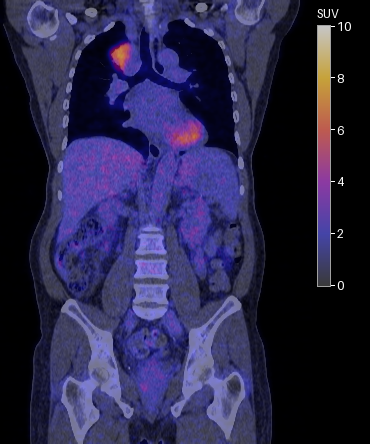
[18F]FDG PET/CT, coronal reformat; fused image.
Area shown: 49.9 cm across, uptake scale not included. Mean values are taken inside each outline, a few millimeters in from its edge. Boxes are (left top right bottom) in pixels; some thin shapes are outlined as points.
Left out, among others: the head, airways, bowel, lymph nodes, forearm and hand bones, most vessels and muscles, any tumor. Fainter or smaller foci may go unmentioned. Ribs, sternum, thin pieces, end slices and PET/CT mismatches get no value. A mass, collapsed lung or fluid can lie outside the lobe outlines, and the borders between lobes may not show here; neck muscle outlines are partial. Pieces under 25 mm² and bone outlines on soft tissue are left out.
The plane lies in the middle of the trunk.
[{"structure": "right adrenal gland", "location": "(127 180 134 192)"}, {"structure": "urinary bladder", "location": "(145 363 150 364)"}, {"structure": "left kidney", "location": "(182 200 210 243)", "uptake": "SUVmean 2.5"}, {"structure": "right kidney", "location": "(97 197 120 224)", "uptake": "SUVmean 2.3"}, {"structure": "liver", "location": "(58 139 140 241)", "uptake": "SUVmean 2.5"}, {"structure": "left lower lobe", "location": "(202 120 236 154)", "uptake": "SUVmean 0.5"}, {"structure": "right lower lobe", "location": "outline 117,105 121,105 122,111 128,112 128,119 123,122 123,125 139,131 146,139 147,154 145,156 128,141 110,138 109,136 82,136 68,141 68,127 93,118 105,120 112,115", "uptake": "SUVmean 0.7"}, {"structure": "right middle lobe", "location": "(68 90 116 126)", "uptake": "SUVmean 0.6"}, {"structure": "left upper lobe", "location": "(163 21 232 125)", "uptake": "SUVmean 0.6"}, {"structure": "right upper lobe", "location": "(71 22 126 93)", "uptake": "SUVmean 0.5"}, {"structure": "spleen", "location": "(183 148 237 218)", "uptake": "SUVmean 2.0"}, {"structure": "stomach", "location": "(179 161 193 183)", "uptake": "SUVmean 2.9"}, {"structure": "myocardium", "location": "(176 122 203 145)", "uptake": "SUVmean 4.9"}, {"structure": "left atrium", "location": "(130 92 177 136)", "uptake": "SUVmean 2.1"}, {"structure": "aorta", "location": "(152 150 175 209) and (161 51 178 66)", "uptake": "SUVmean 2.3"}, {"structure": "left iliac vein", "location": "(162 311 180 336)", "uptake": "SUVmean 2.3"}, {"structure": "pulmonary artery", "location": "(168 69 185 81) and (115 84 126 93)", "uptake": "SUVmean 2.2"}, {"structure": "left gluteus medius", "location": "(225 311 248 368)", "uptake": "SUVmean 0.8"}, {"structure": "right gluteus medius", "location": "(49 313 76 385)", "uptake": "SUVmean 0.8"}, {"structure": "left gluteus minimus", "location": "(213 322 228 370)", "uptake": "SUVmean 0.9"}, {"structure": "right gluteus minimus", "location": "(69 322 90 376)", "uptake": "SUVmean 0.8"}, {"structure": "left iliopsoas", "location": "outline 169,229 173,230 177,244 181,247 184,258 187,260 189,269 195,279 198,308 201,309 210,300 217,300 218,298 222,300 217,310 201,325 196,327 190,327 186,323 185,318 171,297 171,290 169,289 171,288 171,275 169,274 169,251 167,246", "uptake": "SUVmean 0.9"}, {"structure": "right iliopsoas", "location": "(80 232 134 329)", "uptake": "SUVmean 0.9"}, {"structure": "left ilium, acetabulum and ischium", "location": "outline 228,296 234,296 240,306 231,314 223,317 217,324 209,348 213,362 212,366 199,371 199,377 203,380 201,387 189,395 189,398 184,401 179,415 174,417 171,413 171,405 176,401 181,401 183,398 183,371 190,351 188,333 191,328 201,326 208,318 212,317", "uptake": "SUVmean 1.3"}, {"structure": "right ilium, acetabulum and ischium", "location": "outline 68,298 75,300 83,314 96,326 111,333 111,351 114,356 120,390 119,400 132,408 132,413 129,417 124,417 124,412 115,399 101,389 104,375 93,370 91,372 89,363 92,350 88,333 79,321 62,310 63,303", "uptake": "SUVmean 1.2"}, {"structure": "sacrum", "location": "(133 305 165 319)", "uptake": "SUVmean 1.6"}, {"structure": "left clavicle", "location": "(196 4 206 12)"}, {"structure": "right clavicle", "location": "(85 7 95 16)"}, {"structure": "left femur", "location": "(194 363 243 437)", "uptake": "SUVmean 0.9"}, {"structure": "right femur", "location": "(62 367 107 443)", "uptake": "SUVmean 1.1"}, {"structure": "left humerus", "location": "(235 0 263 25)", "uptake": "SUVmean 0.9"}, {"structure": "right humerus", "location": "(27 0 58 36)", "uptake": "SUVmean 1.0"}, {"structure": "left scapula", "location": "(222 4 226 8)"}, {"structure": "right scapula", "location": "(66 13 75 23) and (49 34 55 38)"}, {"structure": "vertebrae (parts of 7 levels)", "location": "(140 0 147 1) and (143 4 153 14) and (147 17 153 25) and (143 223 159 229) and (136 234 165 254) and (134 259 168 278) and (133 285 168 302)", "uptake": "SUVmean 1.9"}, {"structure": "right ribs", "location": "(104 22 114 31) and (84 36 93 42) and (75 51 79 59) and (69 67 74 76) and (66 82 71 93) and (63 99 68 110) and (63 116 67 126) and (62 137 67 149) and (58 161 62 171) and (58 189 61 198)"}, {"structure": "left ribs", "location": "(185 19 193 27) and (204 30 212 35) and (218 41 224 48) and (225 56 229 65) and (229 73 232 83) and (230 92 235 100) and (233 111 237 123) and (235 131 239 143) and (238 155 242 168) and (240 185 243 194)"}]
Focal uptake in the chest, right of the midline, next to the right upper lobe, at (109 41 130 72): peak SUV 7.4 in this picture.